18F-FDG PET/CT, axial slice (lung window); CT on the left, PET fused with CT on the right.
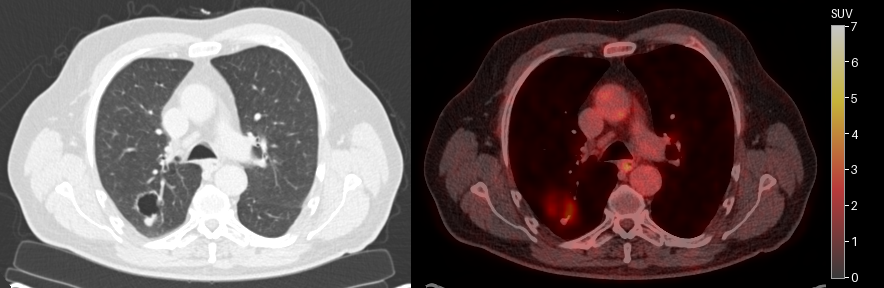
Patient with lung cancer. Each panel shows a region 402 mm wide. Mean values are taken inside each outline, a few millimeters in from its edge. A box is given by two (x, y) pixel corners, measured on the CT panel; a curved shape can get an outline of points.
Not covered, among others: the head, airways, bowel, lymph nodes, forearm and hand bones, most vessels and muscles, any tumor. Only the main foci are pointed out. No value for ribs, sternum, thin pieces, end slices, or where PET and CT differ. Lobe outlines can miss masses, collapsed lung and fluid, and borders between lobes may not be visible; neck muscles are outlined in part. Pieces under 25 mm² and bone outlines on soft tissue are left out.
Thoracic level.
[{"structure": "left lower lobe", "location": "(236, 185)-(302, 236)", "uptake": "SUVmean 0.5"}, {"structure": "right lower lobe", "location": "(175, 167)-(201, 227)"}, {"structure": "left upper lobe", "location": "(210, 45)-(317, 206)", "uptake": "SUVmean 0.5"}, {"structure": "right upper lobe", "location": "(95, 57)-(198, 236)", "uptake": "SUVmean 0.5"}, {"structure": "aorta", "location": "(181, 84)-(214, 121) and (215, 165)-(246, 195)", "uptake": "SUVmean 2.1"}, {"structure": "pulmonary artery", "location": "(218, 122)-(248, 159)", "uptake": "SUVmean 1.8"}, {"structure": "left deep back muscles", "location": "(218, 241)-(248, 260)", "uptake": "SUVmean 0.9"}, {"structure": "right deep back muscles", "location": "(176, 239)-(206, 260)", "uptake": "SUVmean 0.7"}, {"structure": "left scapula", "location": "outline (350, 174) (360, 179) (359, 184) (347, 191) (337, 212) (308, 238) (309, 233) (320, 227) (339, 206) (343, 196) (345, 178)"}, {"structure": "right scapula", "location": "outline (63, 182) (67, 182) (71, 186) (79, 209) (95, 223) (109, 227) (120, 240) (105, 228) (85, 218) (69, 197) (56, 190) (56, 187)"}, {"structure": "sternum", "location": "(189, 42)-(220, 56)"}, {"structure": "vertebrae (parts of two levels)", "location": "(195, 185)-(226, 206) and outline (226, 202) (229, 206) (223, 213) (225, 226) (240, 234) (246, 244) (236, 243) (221, 233) (215, 238) (209, 238) (198, 230) (201, 214) (209, 216) (221, 213) (227, 206) and (178, 236)-(194, 246) and (209, 242)-(215, 261)"}, {"structure": "right ribs", "location": "outline (136, 53) (115, 70) (98, 97) (92, 122) (92, 166) (87, 149) (87, 119) (93, 97) (107, 74) (121, 60) and (96, 191)-(106, 207) and outline (191, 210) (196, 214) (197, 222) (174, 247) (146, 246) (183, 227) (191, 218) and (110, 217)-(123, 233)"}, {"structure": "left ribs", "location": "outline (276, 37) (302, 62) (317, 88) (325, 116) (323, 135) (312, 88) (295, 60) (288, 53) (272, 46) (278, 42) and (316, 165)-(323, 181) and (309, 197)-(318, 215) and outline (230, 211) (242, 226) (257, 236) (267, 239) (282, 236) (295, 238) (285, 246) (251, 244) (228, 224)"}]